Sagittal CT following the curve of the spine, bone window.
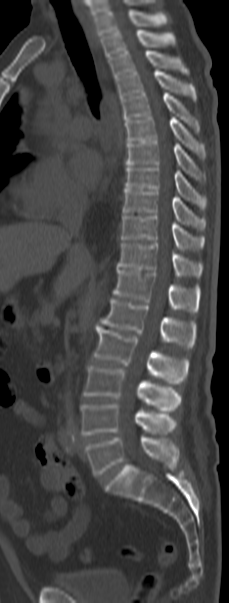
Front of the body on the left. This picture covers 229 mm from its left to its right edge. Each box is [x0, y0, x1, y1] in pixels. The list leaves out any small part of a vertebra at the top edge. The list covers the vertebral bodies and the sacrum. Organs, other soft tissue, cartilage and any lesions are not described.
C7: [89, 0, 108, 12] (only partly shown). The T1 vertebra is at [97, 13, 115, 32]. The T2 vertebra is at [102, 35, 124, 53]. The T3 vertebra is at [110, 54, 133, 74]. T4 at [116, 75, 142, 95]. T5: [122, 96, 150, 118]. T6 at [126, 120, 156, 140]. T7: [128, 144, 159, 164]. The T8 vertebra is at [128, 168, 159, 188]. The T9 vertebra is at [123, 192, 158, 212]. The T10 vertebra is at [122, 216, 158, 239]. T11 at [120, 243, 158, 269]. T12 at [116, 271, 155, 299]. L1: [107, 302, 145, 329]. L2: [97, 330, 135, 362]. L3 at [84, 369, 122, 395]. The L4 vertebra is at [81, 405, 118, 434]. L5: [87, 440, 122, 473]. Sacrum and coccyx at [106, 462, 201, 593].